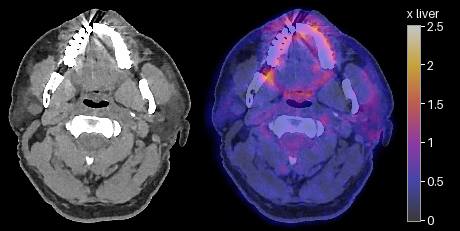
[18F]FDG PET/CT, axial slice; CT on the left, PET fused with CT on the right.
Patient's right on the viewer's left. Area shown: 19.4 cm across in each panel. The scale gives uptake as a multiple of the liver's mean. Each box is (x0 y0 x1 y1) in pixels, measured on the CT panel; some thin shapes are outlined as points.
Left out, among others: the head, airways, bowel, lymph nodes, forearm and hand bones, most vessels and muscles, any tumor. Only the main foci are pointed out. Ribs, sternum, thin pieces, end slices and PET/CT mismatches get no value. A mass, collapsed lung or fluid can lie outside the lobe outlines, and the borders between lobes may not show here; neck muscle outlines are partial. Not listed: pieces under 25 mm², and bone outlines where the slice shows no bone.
Level of the upper cervical spine.
Cervical vertebra (68 116 115 142) and (83 152 96 167): mean uptake 0.5 times the liver's.
A focus of increased uptake lies at the level of the upper neck, right of the midline, in front of the spine, at (60 70 69 83); peak uptake 1.8 times the liver's mean.